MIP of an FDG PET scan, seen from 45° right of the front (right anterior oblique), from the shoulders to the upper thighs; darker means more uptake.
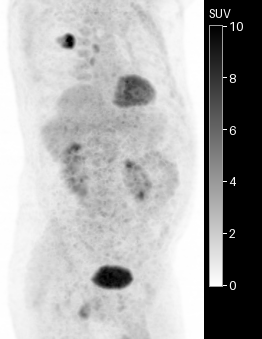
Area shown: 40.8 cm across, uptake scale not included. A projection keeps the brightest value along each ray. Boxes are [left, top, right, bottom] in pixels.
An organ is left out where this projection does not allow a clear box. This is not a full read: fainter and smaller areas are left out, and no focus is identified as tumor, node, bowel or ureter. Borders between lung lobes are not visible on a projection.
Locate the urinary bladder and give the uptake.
At [89, 263, 135, 290]; peak above SUV 10, the top of the scale.
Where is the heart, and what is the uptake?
At [89, 67, 158, 113]; peak SUV 8.1 in this picture.
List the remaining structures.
Right kidney: [56, 136, 94, 191]; peak SUV 7.4 in this picture
Left kidney: [118, 155, 157, 206]; peak SUV 7.2 in this picture
A focus of increased uptake lies in the right lung field, in or next to the right upper lobe, at [58, 33, 75, 49]; peak above SUV 10, the top of the scale. A focus of increased uptake lies in the chest, near the midline, at [91, 43, 100, 53]; peak SUV 5.0 in this picture. Focal uptake in the chest, near the midline, at [89, 56, 95, 66]: peak SUV 4.4 in this picture.
Further areas of uptake project over the abdomen or pelvis at [71, 183, 87, 197] and [78, 305, 88, 318]; highest among them: peak SUV 5.5 in this picture.